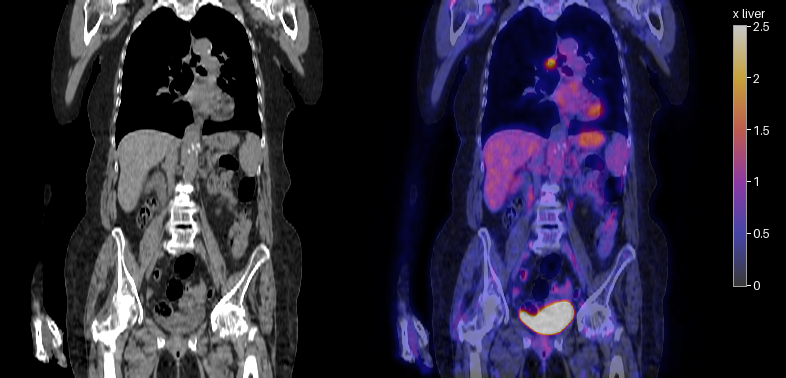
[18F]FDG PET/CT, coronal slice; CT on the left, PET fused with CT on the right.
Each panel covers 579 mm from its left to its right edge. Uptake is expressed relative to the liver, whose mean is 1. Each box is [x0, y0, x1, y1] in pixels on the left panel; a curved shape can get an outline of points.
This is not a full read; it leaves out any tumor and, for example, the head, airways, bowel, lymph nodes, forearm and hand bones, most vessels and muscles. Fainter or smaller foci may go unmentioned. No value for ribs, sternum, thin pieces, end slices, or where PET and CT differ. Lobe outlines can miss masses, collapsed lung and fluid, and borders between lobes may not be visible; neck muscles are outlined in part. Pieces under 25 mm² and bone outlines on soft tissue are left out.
The plane lies in the middle of the trunk.
Bladder [163, 306, 204, 333]: peak above the display maximum of 2.5 x liver. The right kidney is at [146, 181, 153, 193]. The liver is at [117, 131, 178, 211], here 1.0 times the whole liver's mean. Lower lobe of the left lung [229, 100, 261, 133] and [204, 122, 213, 133]: about 0.3 x liver. Lower lobe of the right lung [116, 75, 192, 146] and [180, 75, 192, 93]: about 0.2 x liver. Upper lobe of the left lung, [191, 3, 257, 102], about 0.3 x liver. Upper lobe of the right lung [122, 6, 190, 90]: about 0.2 x liver. Pancreas: [208, 153, 221, 165]. Spleen, [239, 131, 260, 174], about 0.8 x liver. Stomach with its contents, [205, 131, 239, 149], about 1.4 x liver. The heart muscle is at [215, 97, 233, 118]. The left atrium is at [187, 84, 214, 111], about 1.0 x liver. The aorta is at [182, 125, 198, 180] and [196, 41, 211, 52], about 0.8 x liver. Left iliac vein: [193, 241, 206, 258] and [211, 266, 218, 286]. Right iliac vein: outline 158,247 162,247 162,252 160,253 159,258 157,258 154,262 153,268 151,269 151,274 147,280 145,275 147,274 147,269 149,268 150,262 152,261. IVC at [165, 141, 178, 193]. The pulmonary artery is at [204, 59, 217, 68], about 0.8 x liver. Left gluteus medius, [259, 259, 273, 315], about 0.3 x liver. Right gluteus medius [86, 237, 113, 321]: about 0.4 x liver. Left gluteus minimus, [247, 275, 258, 315], about 0.2 x liver. Right gluteus minimus: outline 114,266 117,269 116,290 105,311 96,318 98,309 103,305 111,286 111,275. Left iliopsoas muscle outline 201,212 203,212 203,218 209,230 212,231 214,240 220,250 226,277 229,278 234,272 239,272 240,269 243,269 248,259 249,262 243,277 231,287 231,290 225,296 221,293 221,284 207,255 202,236 and [237, 344, 243, 355]: about 0.3 x liver. Right iliopsoas muscle [124, 212, 162, 286] and [115, 337, 121, 355]: about 0.4 x liver. Left iliac bone and acetabulum outline 261,244 264,244 269,255 255,269 248,281 242,297 243,315 237,315 236,311 226,311 225,315 219,316 216,330 213,330 211,324 213,309 239,283 249,268 254,250 260,247: about 0.4 x liver. The left ischiopubic ramus is at [188, 337, 196, 349]. Right iliac bone and acetabulum outline 114,228 120,228 123,237 124,265 135,287 137,299 141,306 142,321 138,321 138,316 130,305 120,305 119,302 113,299 118,290 117,244 111,233: about 0.5 x liver. Right pubis: [158, 337, 164, 346]. The left femur is at [217, 309, 255, 340] and [243, 353, 257, 377], about 0.3 x liver. Right femur, [92, 300, 136, 377], about 0.3 x liver. The left humerus is at [271, 0, 297, 40], about 0.3 x liver. The right humerus is at [84, 0, 112, 43], about 0.4 x liver. The left scapula is at [251, 0, 274, 18], about 0.4 x liver. Right scapula at [111, 0, 125, 15]. The vertebrae (parts of four levels) are at [163, 0, 196, 18] and [174, 191, 192, 205] and [169, 209, 195, 224] and [168, 228, 195, 246], about 0.6 x liver. Right ribs: [153, 0, 169, 8] and [133, 22, 140, 30] and [126, 37, 129, 43] and [122, 53, 124, 61] and [119, 69, 121, 77] and [117, 84, 121, 93] and [116, 100, 120, 105] and [114, 112, 116, 121] and [111, 137, 114, 146] and [115, 162, 117, 171]. Left ribs: [198, 0, 220, 5] and [235, 16, 243, 24] and [246, 31, 250, 36] and [250, 41, 253, 49] and [253, 59, 256, 68] and [256, 78, 259, 86] and [257, 94, 261, 102] and [259, 112, 262, 121] and [262, 137, 264, 146].
On PET there is increased uptake at [154, 303, 207, 333], in or next to the bladder (peak above the display maximum of 2.5 x liver).
Focal uptake in the chest, near the midline, next to the upper lobe of the right lung, at [179, 59, 189, 68]: up to 2.3 x liver.